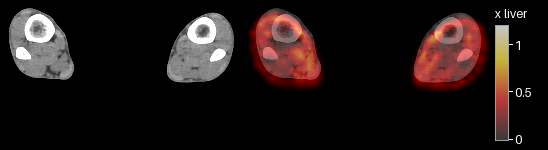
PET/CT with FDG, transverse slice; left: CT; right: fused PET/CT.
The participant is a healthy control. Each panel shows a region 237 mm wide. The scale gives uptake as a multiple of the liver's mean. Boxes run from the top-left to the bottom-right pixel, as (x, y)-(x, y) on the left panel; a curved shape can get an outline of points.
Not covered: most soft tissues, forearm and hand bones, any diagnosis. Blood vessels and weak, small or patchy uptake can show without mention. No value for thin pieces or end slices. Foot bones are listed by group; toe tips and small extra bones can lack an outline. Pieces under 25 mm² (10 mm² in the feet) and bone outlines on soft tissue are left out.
Lower legs.
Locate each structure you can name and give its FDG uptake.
[{"structure": "left fibula", "location": "(210, 48)-(225, 61)"}, {"structure": "right fibula", "location": "(16, 47)-(30, 59)"}, {"structure": "left tibia", "location": "(187, 17)-(215, 43)", "uptake": "mean uptake 0.3 times the liver's"}, {"structure": "right tibia", "location": "(24, 14)-(54, 42)", "uptake": "mean uptake 0.2 times the liver's"}]